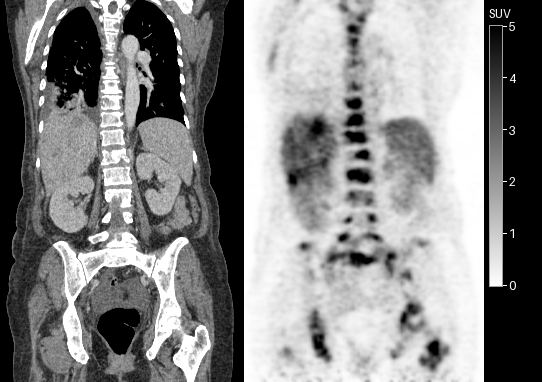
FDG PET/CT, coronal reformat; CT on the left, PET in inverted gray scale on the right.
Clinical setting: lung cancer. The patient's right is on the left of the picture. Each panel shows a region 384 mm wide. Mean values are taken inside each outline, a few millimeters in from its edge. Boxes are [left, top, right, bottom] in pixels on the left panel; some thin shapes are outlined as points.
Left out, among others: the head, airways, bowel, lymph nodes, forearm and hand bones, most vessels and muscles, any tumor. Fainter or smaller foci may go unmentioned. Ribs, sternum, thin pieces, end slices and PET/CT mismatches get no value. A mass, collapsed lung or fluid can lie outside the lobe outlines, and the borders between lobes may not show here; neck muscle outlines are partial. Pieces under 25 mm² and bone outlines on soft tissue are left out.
The plane lies in the back part of the trunk.
On this slice:
- Right adrenal: [94, 149, 96, 155]
- Left kidney: [136, 152, 180, 214]; mean SUV 1.9
- Right kidney: [49, 174, 93, 232]; mean SUV 2.1
- Liver: [39, 116, 95, 194]; mean SUV 3.2
- Lower lobe of the left lung: [136, 71, 184, 124]; mean SUV 0.5
- Lower lobe of the right lung: [46, 47, 101, 98]; mean SUV 0.6
- Upper lobe of the left lung: [124, 0, 178, 79]; mean SUV 0.4
- Upper lobe of the right lung: [52, 8, 99, 51]; mean SUV 0.4
- Spleen: [139, 118, 192, 184]; mean SUV 2.8
- Aorta: [122, 35, 138, 128]; mean SUV 1.3
- Pulmonary artery: [136, 51, 146, 58]
- Left gluteus maximus: [206, 303, 208, 312]
- Right gluteus maximus: [28, 284, 48, 330]; mean SUV 0.5
- Left gluteus medius: [176, 245, 206, 322]; mean SUV 0.6
- Right gluteus medius: [38, 247, 62, 298]; mean SUV 0.7
- Left gluteus minimus: outline 176,288 181,294 185,305 187,306 187,310 190,316 189,318 186,317 183,313 183,310 177,300
- Left psoas muscle: outline 132,173 140,203 147,219 148,233 146,235 141,232 136,218; mean SUV 0.8
- Left iliacus muscle: [159, 246, 164, 250]
- Right psoas muscle: [91, 171, 100, 222]
- Left iliac bone, acetabulum and ischium: outline 183,237 188,239 188,242 177,256 173,279 174,297 179,304 179,315 170,321 170,333 160,342 153,358 147,358 146,350 154,343 155,323 161,303 160,292 152,273 154,272 156,261 165,259 170,246 178,238; mean SUV 2.3
- Right pelvic bone: [52, 241, 88, 363]; mean SUV 2.4
- Sacrum: [77, 247, 153, 281]; mean SUV 3.3
- Left femur: [168, 316, 209, 381]; mean SUV 2.1 away from the focus
- Left scapula: [165, 0, 191, 13]; mean SUV 1.0
- Right scapula: outline 47,0 59,0 55,0 48,7 34,41 31,55 26,63 26,47 30,31 35,21 43,15; mean SUV 1.1
- Vertebrae (parts of 14 levels): [101, 0, 111, 0] and [115, 0, 124, 2] and [100, 1, 123, 17] and [104, 18, 118, 30] and [105, 33, 116, 43] and [104, 67, 116, 77] and [103, 80, 120, 92] and [101, 95, 120, 108] and [101, 112, 121, 126] and [100, 129, 123, 145] and [101, 149, 128, 163] and [103, 166, 131, 184] and [105, 189, 131, 206] and [122, 211, 132, 222] and [102, 213, 110, 222] and [89, 232, 135, 246]; mean SUV 3.6 outside the foci
- Right ribs: [90, 1, 98, 6] and [57, 8, 67, 18] and [99, 15, 101, 20] and [48, 25, 54, 36] and [44, 45, 48, 53] and [41, 60, 46, 68] and [40, 79, 44, 88] and [39, 96, 43, 104] and [39, 120, 42, 132] and [37, 158, 38, 166]
- Left ribs: [152, 0, 159, 3] and [123, 4, 128, 9] and [167, 15, 173, 22] and [174, 28, 179, 38] and [177, 45, 181, 53] and [177, 58, 182, 65] and [179, 73, 182, 83] and [180, 92, 185, 102] and [183, 114, 187, 126] and [193, 150, 195, 160]
A focus of increased uptake lies in the spine, at [102, 131, 120, 141]; peak above the display maximum of SUV 5. Focal uptake in the spine, at [104, 114, 117, 124]: peak above the display maximum of SUV 5. A focus of increased uptake lies in the spine, at [104, 170, 123, 181]; peak above the display maximum of SUV 5. A focus of increased uptake lies in the spine, at [104, 99, 115, 107]; peak above the display maximum of SUV 5. Focal uptake in the left femur, at [185, 341, 193, 353]: peak above the display maximum of SUV 5.